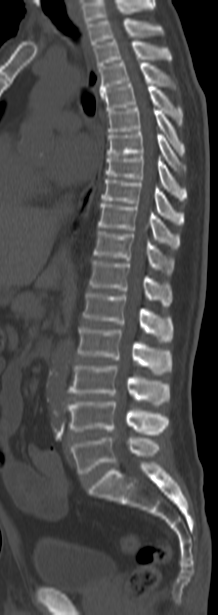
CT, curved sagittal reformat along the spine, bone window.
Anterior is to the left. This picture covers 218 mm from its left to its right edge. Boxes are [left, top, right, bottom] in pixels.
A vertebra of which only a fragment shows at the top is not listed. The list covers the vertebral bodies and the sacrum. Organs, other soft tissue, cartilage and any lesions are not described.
Vertebral bodies, top to bottom:
T1: [83, 0, 105, 20] (only partly shown)
T2: [89, 21, 110, 41]
T3: [95, 43, 118, 64]
T4: [100, 64, 127, 86]
T5: [101, 87, 133, 107]
T6: [109, 111, 139, 131]
T7: [110, 135, 143, 155]
T8: [109, 159, 143, 179]
T9: [106, 180, 139, 203]
T10: [100, 205, 136, 227]
T11: [95, 231, 132, 257]
T12: [90, 261, 127, 288]
L1: [85, 294, 124, 322]
L2: [78, 328, 119, 356]
L3: [72, 366, 115, 392]
L4: [71, 402, 113, 431]
L5: [72, 438, 113, 473]
Sacrum and coccyx: [88, 462, 194, 605]